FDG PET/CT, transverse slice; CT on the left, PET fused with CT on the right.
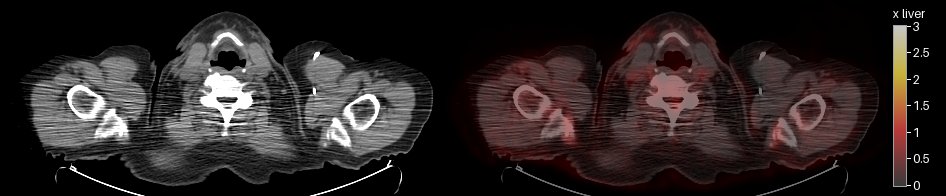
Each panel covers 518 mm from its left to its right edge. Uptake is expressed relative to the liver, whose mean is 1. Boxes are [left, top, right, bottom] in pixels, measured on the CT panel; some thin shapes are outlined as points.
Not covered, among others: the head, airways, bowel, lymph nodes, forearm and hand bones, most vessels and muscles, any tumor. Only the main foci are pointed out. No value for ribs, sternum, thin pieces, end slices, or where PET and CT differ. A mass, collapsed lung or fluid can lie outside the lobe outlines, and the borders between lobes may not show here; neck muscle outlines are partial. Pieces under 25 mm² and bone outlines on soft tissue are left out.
The slice passes through the middle of the neck.
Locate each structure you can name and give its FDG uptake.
Anatomy and uptake:
- Left deep back muscles (part): [232, 111, 251, 136]; mean uptake 0.2 times the liver's
- Right deep back muscles (part): [193, 109, 217, 134]; mean uptake 0.2 times the liver's
- Right clavicle: [121, 121, 126, 132]
- Left humerus: [344, 94, 378, 129]; mean uptake 0.2 times the liver's
- Right humerus: [67, 85, 104, 119]; mean uptake 0.3 times the liver's
- Left scapula: [331, 120, 349, 145]
- Right scapula: [96, 109, 121, 136]; mean uptake 0.3 times the liver's
- Cervical vertebrae (parts of two levels): [211, 74, 235, 82] and [202, 77, 252, 126]; mean uptake 0.4 times the liver's